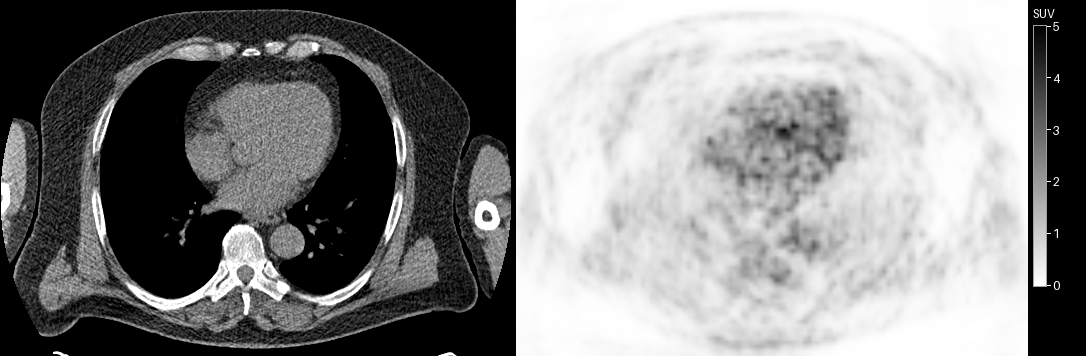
PET/CT with FDG, transverse slice; left: CT; right: PET, darker meaning more uptake.
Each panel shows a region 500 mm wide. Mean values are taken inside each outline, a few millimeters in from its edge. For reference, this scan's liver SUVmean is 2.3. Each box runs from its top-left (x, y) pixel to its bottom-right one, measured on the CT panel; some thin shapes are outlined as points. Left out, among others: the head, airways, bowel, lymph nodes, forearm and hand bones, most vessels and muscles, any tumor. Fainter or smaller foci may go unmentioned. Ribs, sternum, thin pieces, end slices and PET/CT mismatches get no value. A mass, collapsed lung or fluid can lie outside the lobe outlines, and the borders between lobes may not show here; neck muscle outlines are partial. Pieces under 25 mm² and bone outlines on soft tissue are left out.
Thoracic level.
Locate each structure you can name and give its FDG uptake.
The lower lobe of the left lung is at (280, 162) to (394, 291), mean SUV 0.7, well below the liver. The lower lobe of the right lung is at (101, 173) to (239, 296), mean SUV 0.8, well below the liver. Middle lobe of the right lung, (101, 59) to (217, 192), mean SUV 0.5, well below the liver. Upper lobe of the left lung, (312, 56) to (394, 192), mean SUV 0.5, well below the liver. The heart muscle is at outline (297, 82) (320, 86) (330, 96) (334, 113) (330, 152) (319, 172) (305, 181) (298, 181) (297, 177) (314, 158) (323, 132) (323, 105) (316, 95) (301, 92) (292, 96) (283, 105) (270, 132) (254, 138) (252, 135) (272, 100), mean SUV 2.2, similar to the liver. Left atrium (218, 159) to (296, 212): mean SUV 1.7, below the liver. Right atrium (183, 126) to (231, 181): mean SUV 1.9, below the liver. The left ventricle is at (254, 93) to (323, 176), mean SUV 2.4, similar to the liver. Right ventricle (209, 80) to (293, 141): mean SUV 1.7, below the liver. Aorta (269, 223) to (303, 259) and (234, 150) to (240, 159): mean SUV 2.1, similar to the liver. Left paraspinal muscles (252, 294) to (303, 324): mean SUV 0.6. Right paraspinal muscles, (191, 293) to (240, 321), mean SUV 0.6. Left humerus, (475, 201) to (499, 230), mean SUV 1.0. Right humerus at (1, 184) to (9, 209). Sternum: (244, 49) to (258, 54). The vertebrae (parts of two levels) are at (212, 225) to (282, 299) and (243, 293) to (248, 313), mean SUV 1.4. Right ribs at outline (112, 100) (113, 107) (106, 123) (105, 132) (99, 149) (94, 151) (94, 155) (94, 137) (97, 126) (104, 109) and (92, 193) to (105, 244) and outline (222, 262) (226, 274) (212, 291) (183, 306) (171, 309) (152, 306) (129, 287) (131, 285) (158, 299) (182, 299) (202, 288). Left ribs: (394, 119) to (405, 165) and (385, 194) to (400, 242) and (264, 262) to (276, 277) and outline (368, 273) (367, 279) (359, 289) (331, 304) (321, 304) (298, 295) (328, 296) (350, 287) and (278, 281) to (288, 291).